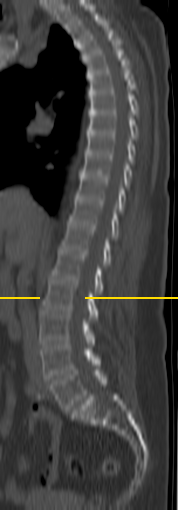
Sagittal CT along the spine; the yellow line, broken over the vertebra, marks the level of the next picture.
The slice is at L2.
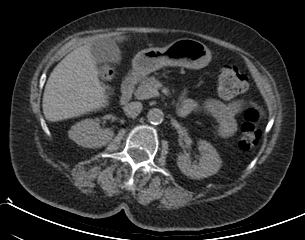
CT, axial slice, soft-tissue window.
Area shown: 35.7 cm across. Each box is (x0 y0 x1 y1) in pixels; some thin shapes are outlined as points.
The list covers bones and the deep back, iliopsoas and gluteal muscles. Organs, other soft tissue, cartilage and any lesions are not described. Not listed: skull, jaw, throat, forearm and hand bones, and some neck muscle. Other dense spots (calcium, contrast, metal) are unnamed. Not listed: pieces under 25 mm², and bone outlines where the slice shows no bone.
L2 vertebra at outline 138,126 148,126 155,130 157,148 152,162 167,175 157,170 149,171 144,165 137,167 132,173 132,166 128,161 102,155 122,152 129,134. Left 10th rib at (266 119 273 130). Left 11th rib: (248 159 256 168). Right 10th rib at (40 74 44 86). The right 11th rib is at (41 119 48 134). Left deep back muscles: (136 175 185 207). The right deep back muscles are at (74 161 126 193). Left psoas: (160 142 166 161). Right psoas at (110 132 122 148).